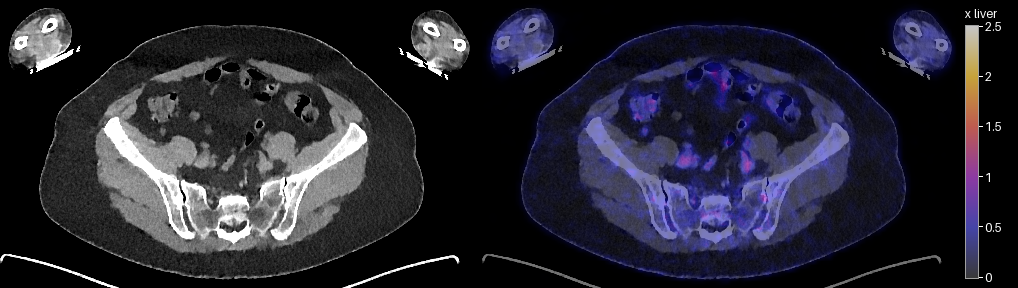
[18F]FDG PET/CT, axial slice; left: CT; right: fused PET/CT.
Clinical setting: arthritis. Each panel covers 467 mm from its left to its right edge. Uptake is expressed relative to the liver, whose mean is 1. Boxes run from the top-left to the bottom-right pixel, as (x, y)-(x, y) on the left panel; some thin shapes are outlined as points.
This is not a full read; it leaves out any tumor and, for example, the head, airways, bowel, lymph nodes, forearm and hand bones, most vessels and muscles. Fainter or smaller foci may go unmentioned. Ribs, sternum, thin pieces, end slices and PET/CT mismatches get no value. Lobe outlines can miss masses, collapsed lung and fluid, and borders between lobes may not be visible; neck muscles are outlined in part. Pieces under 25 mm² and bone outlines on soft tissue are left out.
The slice passes through the pelvis.
The left iliac artery is at (261, 141)-(265, 147). Right iliac artery: (201, 151)-(208, 157). Left iliac vein: (258, 158)-(272, 171). The right iliac vein is at (195, 157)-(208, 168). Left deep back muscles at (243, 235)-(263, 247). The right deep back muscles are at (199, 234)-(228, 248), mean uptake 0.3 times the liver's. Left gluteus maximus (296, 206)-(337, 236): mean uptake 0.2 times the liver's. Right gluteus maximus outline (110, 195) (125, 198) (160, 218) (176, 237) (191, 247) (175, 247) (129, 219) (110, 202): mean uptake 0.2 times the liver's. Left gluteus medius (299, 151)-(365, 213): mean uptake 0.2 times the liver's. Right gluteus medius, (98, 146)-(163, 211), mean uptake 0.2 times the liver's. Right gluteus minimus at (109, 144)-(137, 170). Left iliopsoas (266, 126)-(345, 171): mean uptake 0.2 times the liver's. Right iliopsoas (127, 129)-(195, 173): mean uptake 0.2 times the liver's. The left ilium is at outline (350, 123) (357, 124) (365, 132) (365, 143) (309, 180) (298, 201) (294, 227) (285, 239) (276, 239) (272, 229) (278, 227) (286, 211) (284, 188) (287, 177) (312, 168) (331, 154) (343, 142), mean uptake 0.4 times the liver's. The right ilium is at outline (113, 117) (118, 118) (126, 137) (153, 166) (178, 180) (183, 220) (192, 232) (189, 239) (179, 236) (170, 224) (166, 203) (155, 180) (122, 156) (107, 136) (104, 128), mean uptake 0.3 times the liver's. Sacrum, (181, 180)-(283, 242), mean uptake 0.4 times the liver's.